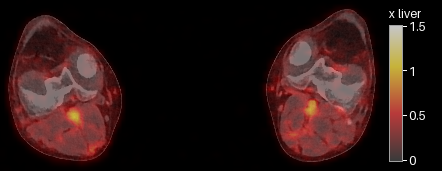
PET/CT with FDG, axial slice; PET fused with CT.
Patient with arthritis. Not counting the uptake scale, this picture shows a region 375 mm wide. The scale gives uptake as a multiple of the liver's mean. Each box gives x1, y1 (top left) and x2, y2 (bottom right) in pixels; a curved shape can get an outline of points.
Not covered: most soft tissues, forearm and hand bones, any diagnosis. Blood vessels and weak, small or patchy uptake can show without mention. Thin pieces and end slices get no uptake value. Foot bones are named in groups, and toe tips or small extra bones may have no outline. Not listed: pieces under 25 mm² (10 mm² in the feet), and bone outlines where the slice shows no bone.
At or near the knees.
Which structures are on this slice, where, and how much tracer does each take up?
| Structure | Location | Uptake |
|---|---|---|
| left femur | x1=288 y1=38 x2=315 y2=67 | - |
| right femur | x1=73 y1=51 x2=98 y2=77 | - |
| left tibia | x1=288 y1=57 x2=364 y2=111 | about 0.1 x liver |
| right tibia | x1=21 y1=65 x2=96 y2=114 | about 0.1 x liver |